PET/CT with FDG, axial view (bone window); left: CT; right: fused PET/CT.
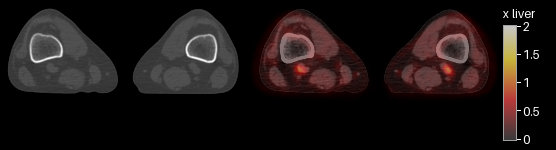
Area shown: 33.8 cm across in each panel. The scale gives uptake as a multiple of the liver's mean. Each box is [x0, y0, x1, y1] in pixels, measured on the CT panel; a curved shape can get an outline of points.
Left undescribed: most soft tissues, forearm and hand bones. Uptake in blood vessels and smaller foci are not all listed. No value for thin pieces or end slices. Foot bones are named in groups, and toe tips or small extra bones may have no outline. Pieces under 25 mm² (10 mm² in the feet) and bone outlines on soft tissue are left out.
Thighs.
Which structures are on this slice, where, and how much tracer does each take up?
Left femur, [185, 33, 217, 62], about 0.1 x liver. The right femur is at [29, 33, 63, 62], about 0.1 x liver.